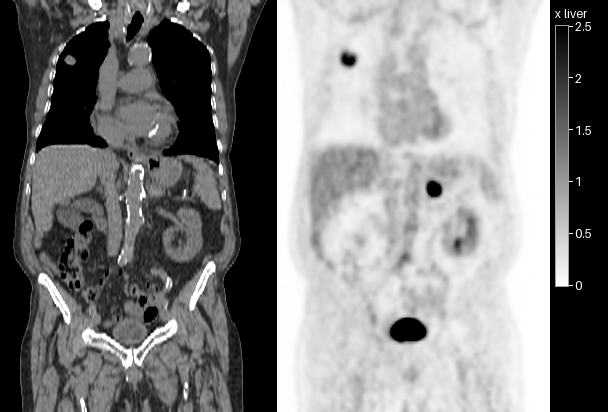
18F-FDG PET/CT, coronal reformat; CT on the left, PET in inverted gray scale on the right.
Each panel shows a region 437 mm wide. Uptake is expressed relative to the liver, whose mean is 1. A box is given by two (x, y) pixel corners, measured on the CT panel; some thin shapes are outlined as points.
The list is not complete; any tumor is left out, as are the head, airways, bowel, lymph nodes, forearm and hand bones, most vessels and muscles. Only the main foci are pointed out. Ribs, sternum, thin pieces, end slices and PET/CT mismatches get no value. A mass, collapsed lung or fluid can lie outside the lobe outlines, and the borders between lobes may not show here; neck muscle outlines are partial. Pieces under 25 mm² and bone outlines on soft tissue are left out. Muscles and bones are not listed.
The plane lies in the middle of the trunk.
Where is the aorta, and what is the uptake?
At (122, 169)-(142, 255) and (130, 47)-(149, 65); mean uptake 0.8 times the liver's.
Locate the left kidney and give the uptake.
At (162, 209)-(202, 261); mean uptake 1.0 times the liver's.
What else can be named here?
Right thyroid lobe: (124, 9)-(129, 24)
Myocardium: (146, 106)-(175, 146); mean uptake 0.6 times the liver's
Left adrenal gland: (149, 184)-(162, 196); above 2.5 times the liver's mean, the top of the scale
Left thyroid lobe: (143, 9)-(152, 27)
Portal and splenic vein: (180, 197)-(184, 199)
Right lower lobe: (36, 131)-(106, 149); mean uptake 0.2 times the liver's
Left ventricle: (144, 109)-(164, 139); mean uptake 1.0 times the liver's
Left iliac artery: outline (154, 272) (165, 272) (165, 274) (168, 278) (170, 278) (171, 281) (169, 289) (166, 289) (167, 281) (162, 280) (160, 275) (154, 274)
Right common iliac artery: (118, 256)-(126, 264)
Inferior vena cava: (97, 140)-(122, 255); mean uptake 0.7 times the liver's
Right middle lobe: (42, 81)-(95, 133); mean uptake 0.2 times the liver's
Right external iliac or femoral vein: (91, 315)-(99, 327)
Left common iliac artery: (128, 256)-(131, 258)
Urinary bladder: (113, 318)-(146, 342); peak above 2.5 times the liver's mean, the top of the scale
Left upper lobe: (149, 19)-(210, 130); mean uptake 0.2 times the liver's
Right kidney: (57, 209)-(79, 224)
Right atrium: (98, 103)-(123, 139); mean uptake 0.7 times the liver's
Left lower lobe: (164, 115)-(218, 161); mean uptake 0.2 times the liver's
Stomach: (149, 156)-(181, 186); mean uptake 0.8 times the liver's; in or next to it: peak above 2.5 times the liver's mean, the top of the scale
Pulmonary artery: (118, 69)-(151, 93); mean uptake 0.8 times the liver's
Spleen: (181, 156)-(221, 208); mean uptake 0.6 times the liver's
Right adrenal gland: (97, 184)-(102, 193)
Left external iliac or femoral vein: (160, 309)-(168, 320)
Right upper lobe: (55, 22)-(109, 83); mean uptake 0.2 times the liver's
Right external iliac artery: (89, 303)-(95, 314)
Liver: (31, 147)-(99, 233) and (116, 162)-(118, 168); mean uptake on this slice 1.0 times the whole liver's mean
Left atrium: (119, 100)-(152, 133); mean uptake 0.8 times the liver's
Left external iliac artery: (163, 303)-(167, 308)
On PET there is increased uptake at (179, 240)-(181, 246), in or next to the left kidney (peak uptake 2.1 times the liver's mean).
Focal uptake in the right lung field, in or next to the right upper lobe, at (64, 53)-(78, 65): peak above 2.5 times the liver's mean, the top of the scale.